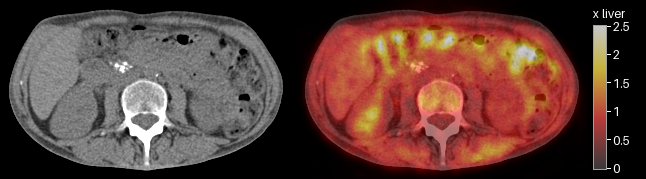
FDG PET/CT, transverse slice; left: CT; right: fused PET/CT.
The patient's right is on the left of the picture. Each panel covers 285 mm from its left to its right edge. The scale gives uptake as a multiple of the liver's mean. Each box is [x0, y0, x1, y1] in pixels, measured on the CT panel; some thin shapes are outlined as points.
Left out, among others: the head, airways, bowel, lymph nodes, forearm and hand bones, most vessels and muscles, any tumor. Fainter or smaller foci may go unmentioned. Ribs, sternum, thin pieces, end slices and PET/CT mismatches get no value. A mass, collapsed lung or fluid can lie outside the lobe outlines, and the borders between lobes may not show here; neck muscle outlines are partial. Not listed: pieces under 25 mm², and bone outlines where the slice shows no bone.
The slice passes through the abdomen.
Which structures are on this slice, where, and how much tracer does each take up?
Outlined structures:
- Gallbladder: [78, 31, 94, 56]
- Right kidney: [52, 92, 97, 135]; mean uptake 1.3 times the liver's
- Liver: [29, 28, 81, 119]; mean uptake on this slice 1.1 times the whole liver's mean
- Aorta: [144, 62, 157, 76]
- Left deep back muscles: [153, 132, 211, 165]; mean uptake 1.1 times the liver's
- Right deep back muscles: [78, 137, 143, 167]; mean uptake 0.9 times the liver's
- Left psoas: [170, 88, 183, 119]; mean uptake 0.7 times the liver's
- Right psoas: [104, 89, 117, 122]; mean uptake 0.6 times the liver's
- Vertebra: [118, 80, 171, 164]; mean uptake 1.2 times the liver's
Focal uptake in the gallbladder, at [81, 39, 88, 52]: peak above 2.5 times the liver's mean, the top of the scale.
Further areas of uptake in the abdomen or pelvis: [216, 45, 241, 69], [146, 34, 157, 46], [127, 32, 136, 42] and [97, 34, 105, 42]; highest among them: peak above 2.5 times the liver's mean, the top of the scale.